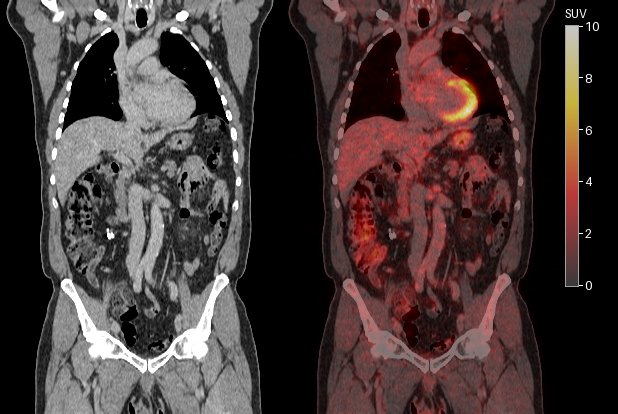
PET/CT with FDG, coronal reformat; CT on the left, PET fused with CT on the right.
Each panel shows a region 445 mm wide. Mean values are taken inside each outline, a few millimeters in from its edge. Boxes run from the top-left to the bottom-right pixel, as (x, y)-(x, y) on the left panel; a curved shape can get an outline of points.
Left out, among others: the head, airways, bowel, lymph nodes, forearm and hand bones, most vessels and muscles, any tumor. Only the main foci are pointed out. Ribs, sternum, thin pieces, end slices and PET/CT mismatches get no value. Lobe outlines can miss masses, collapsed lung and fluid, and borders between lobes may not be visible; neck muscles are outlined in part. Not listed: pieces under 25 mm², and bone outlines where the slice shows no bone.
The plane lies in the middle of the trunk.
The liver is at outline (92, 116) (101, 116) (117, 124) (122, 124) (125, 130) (132, 135) (138, 135) (139, 133) (141, 135) (153, 135) (158, 131) (166, 131) (166, 134) (151, 145) (138, 160) (127, 156) (120, 149) (100, 149) (97, 154) (99, 155) (98, 162) (88, 166) (78, 174) (68, 187) (62, 205) (58, 196) (54, 173) (60, 137) (66, 127) (78, 120) (84, 120), mean SUV 2.3. Lower lobe of the left lung at (211, 111)-(226, 121). Lower lobe of the right lung: (107, 114)-(121, 119). Middle lobe of the right lung, (64, 82)-(121, 125), mean SUV 0.5. Upper lobe of the left lung, (160, 32)-(221, 115), mean SUV 0.7. Upper lobe of the right lung (71, 34)-(117, 91): mean SUV 0.5. The pancreas is at (165, 161)-(175, 177), mean SUV 2.2. The stomach with its contents is at (167, 133)-(192, 149), mean SUV 3.7. Left lobe of the thyroid at (147, 6)-(154, 25). Right lobe of the thyroid (124, 6)-(134, 21): mean SUV 1.9. Heart muscle, outline (170, 79) (176, 79) (184, 84) (195, 101) (195, 108) (185, 123) (166, 128) (165, 126) (156, 125) (156, 120) (159, 122) (173, 122) (180, 118) (188, 108) (188, 99) (183, 92) (173, 85) (167, 85), mean SUV 5.1. Left atrium (135, 81)-(164, 117): mean SUV 2.0. Right atrium, (119, 90)-(144, 125), mean SUV 1.2. Left ventricle (156, 84)-(187, 121): mean SUV 3.4. Aorta, (142, 202)-(163, 261) and (125, 39)-(157, 65), mean SUV 1.8. Left common iliac artery, (144, 262)-(153, 282), mean SUV 1.6. Left iliac artery at (168, 281)-(176, 299) and (175, 313)-(181, 319). The right iliac artery is at (133, 262)-(145, 291). Right external iliac artery: (112, 320)-(116, 323). The left external iliac vein is at (174, 318)-(181, 331). The right iliac vein is at (111, 324)-(119, 332). Right common iliac vein at (130, 270)-(134, 276). The IVC is at (125, 184)-(144, 267) and (125, 120)-(140, 134), mean SUV 1.3. Portal or splenic vein (113, 150)-(131, 164) and (160, 165)-(166, 169): mean SUV 1.9. Pulmonary artery, (137, 58)-(157, 74), mean SUV 1.9. The left gluteus medius is at (221, 288)-(237, 334), mean SUV 1.2. Right gluteus medius (52, 302)-(66, 340): mean SUV 1.0. The left gluteus minimus is at (213, 296)-(226, 342), mean SUV 1.2. Right gluteus minimus (64, 294)-(77, 336): mean SUV 1.1. The left iliopsoas muscle is at (179, 277)-(214, 327) and (202, 350)-(220, 383), mean SUV 1.1. The right iliopsoas muscle is at (76, 287)-(108, 331) and (74, 358)-(92, 379), mean SUV 1.1. Left iliac bone, acetabulum and pubis, outline (219, 274) (226, 275) (228, 282) (220, 288) (214, 298) (207, 336) (199, 336) (194, 341) (190, 357) (178, 359) (174, 355) (170, 355) (154, 372) (150, 372) (148, 370) (148, 360) (165, 352) (172, 344) (172, 341) (186, 330) (196, 329) (205, 310) (205, 305) (212, 295) (215, 279), mean SUV 1.1. Right iliac bone, acetabulum and pubis outline (62, 279) (70, 279) (94, 329) (97, 332) (108, 333) (122, 343) (122, 346) (127, 350) (144, 360) (145, 370) (143, 372) (122, 357) (102, 357) (98, 353) (95, 343) (87, 340) (83, 334) (75, 302) (60, 286): mean SUV 1.1. Left clavicle at (176, 11)-(187, 21). Right clavicle: (94, 9)-(105, 20). Left femur at (192, 341)-(207, 359). Right femur at (88, 345)-(99, 357). Right humerus, (42, 0)-(62, 21), mean SUV 0.9. The right ribs are at (101, 28)-(110, 35) and (85, 45)-(89, 51) and (74, 62)-(77, 68) and (66, 82)-(70, 91) and (64, 99)-(67, 108) and (59, 114)-(63, 123) and (56, 129)-(59, 138) and (52, 148)-(55, 158) and (50, 174)-(54, 183) and (52, 197)-(57, 207). Left ribs at (170, 28)-(181, 33) and (191, 43)-(197, 51) and (205, 62)-(210, 68) and (214, 79)-(218, 87) and (221, 96)-(225, 104) and (225, 111)-(231, 121) and (231, 129)-(235, 139) and (233, 150)-(237, 162) and (236, 176)-(239, 184) and (233, 200)-(237, 207).
There is increased uptake outside the named organs at (79, 227)-(88, 243) and (90, 251)-(96, 258) (highest among them: SUV up to 4.9 here).